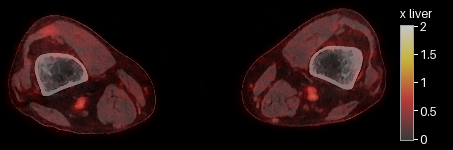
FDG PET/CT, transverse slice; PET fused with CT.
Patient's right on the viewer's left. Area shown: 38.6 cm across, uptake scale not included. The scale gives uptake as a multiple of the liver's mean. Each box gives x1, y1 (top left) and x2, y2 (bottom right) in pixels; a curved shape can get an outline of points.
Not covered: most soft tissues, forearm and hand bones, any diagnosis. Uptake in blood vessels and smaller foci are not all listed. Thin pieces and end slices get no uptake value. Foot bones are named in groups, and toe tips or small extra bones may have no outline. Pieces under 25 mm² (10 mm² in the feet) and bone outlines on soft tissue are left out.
Thighs.
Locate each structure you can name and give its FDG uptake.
On this slice:
Left femur: x1=309 y1=45 x2=363 y2=88; mean uptake 0.1 times the liver's
Right femur: x1=34 y1=51 x2=88 y2=95; mean uptake 0.1 times the liver's